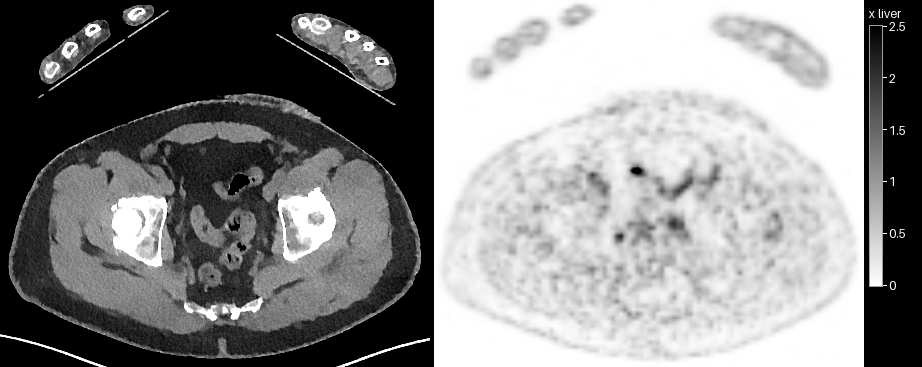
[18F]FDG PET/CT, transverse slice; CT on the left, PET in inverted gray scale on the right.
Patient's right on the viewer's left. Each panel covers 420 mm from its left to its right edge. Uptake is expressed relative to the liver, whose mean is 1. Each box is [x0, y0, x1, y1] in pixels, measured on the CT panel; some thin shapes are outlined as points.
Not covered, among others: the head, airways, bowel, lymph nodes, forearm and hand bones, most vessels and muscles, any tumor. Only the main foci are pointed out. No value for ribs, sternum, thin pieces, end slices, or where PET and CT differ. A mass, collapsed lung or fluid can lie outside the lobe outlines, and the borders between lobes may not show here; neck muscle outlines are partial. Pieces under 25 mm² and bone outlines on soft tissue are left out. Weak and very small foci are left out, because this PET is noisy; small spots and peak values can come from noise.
The slice passes through the pelvis.
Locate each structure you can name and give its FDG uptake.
| Structure | Location | Uptake |
|---|---|---|
| left external iliac or femoral artery | [274, 168, 285, 181] | - |
| right external iliac or femoral artery | [150, 165, 163, 176] | - |
| left external iliac or femoral vein | [263, 179, 279, 200] | - |
| right external iliac or femoral vein | [160, 176, 174, 195] | - |
| left gluteus maximus | outline 384,248 386,261 382,272 370,289 354,300 285,326 263,327 250,321 267,302 301,282 356,264 | mean uptake 0.3 times the liver's |
| right gluteus maximus | [57, 254, 191, 330] | mean uptake 0.3 times the liver's |
| left gluteus medius | [337, 177, 385, 264] | mean uptake 0.4 times the liver's |
| right gluteus medius | [50, 185, 89, 261] | mean uptake 0.4 times the liver's |
| left gluteus minimus | outline 341,197 350,207 350,233 342,246 318,258 317,254 340,223 337,202 | mean uptake 0.8 times the liver's |
| right gluteus minimus | outline 89,213 94,213 100,235 119,251 120,255 106,252 87,238 84,221 | mean uptake 0.6 times the liver's |
| left iliopsoas | [281, 156, 329, 192] | mean uptake 0.4 times the liver's |
| right iliopsoas | [113, 159, 159, 193] | mean uptake 0.5 times the liver's |
| left ilium and acetabulum | [278, 187, 335, 261] | mean uptake 0.4 times the liver's |
| right ilium and acetabulum | [112, 195, 166, 266] | mean uptake 0.4 times the liver's |
| sacrum | [184, 299, 261, 320] | - |
| right femur | [109, 209, 141, 237] | mean uptake 0.2 times the liver's |
There is also increased uptake at [197, 167, 207, 174] (peak above 2.5 times the liver's mean, the top of the scale).